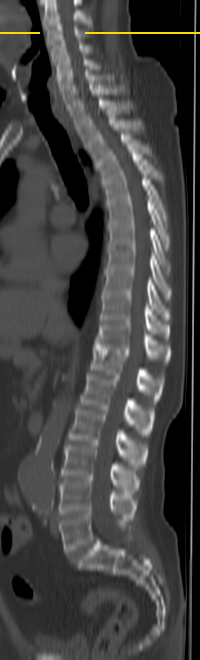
The yellow line on this side view shows where the following axial slice lies.
Level: C3.
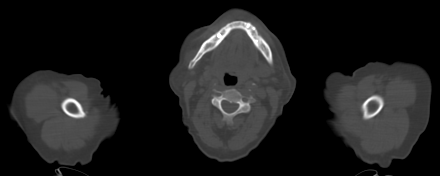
Transverse CT slice, bone window.
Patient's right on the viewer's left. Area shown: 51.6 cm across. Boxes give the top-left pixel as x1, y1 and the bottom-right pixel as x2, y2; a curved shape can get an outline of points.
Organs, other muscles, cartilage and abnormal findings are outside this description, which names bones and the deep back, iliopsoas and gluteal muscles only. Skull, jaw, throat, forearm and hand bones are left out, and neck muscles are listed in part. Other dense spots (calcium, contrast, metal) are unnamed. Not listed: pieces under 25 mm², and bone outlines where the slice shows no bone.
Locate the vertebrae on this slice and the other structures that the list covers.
C3 vertebra: x1=212 y1=89 x2=254 y2=124. Left humerus at x1=361 y1=95 x2=384 y2=119. The right humerus is at x1=61 y1=98 x2=85 y2=118.